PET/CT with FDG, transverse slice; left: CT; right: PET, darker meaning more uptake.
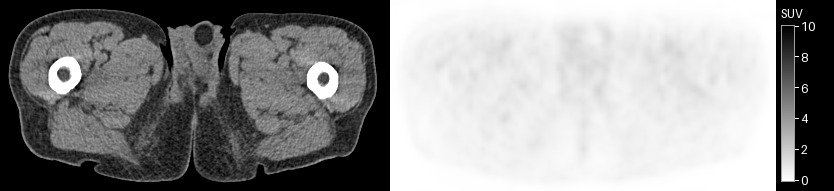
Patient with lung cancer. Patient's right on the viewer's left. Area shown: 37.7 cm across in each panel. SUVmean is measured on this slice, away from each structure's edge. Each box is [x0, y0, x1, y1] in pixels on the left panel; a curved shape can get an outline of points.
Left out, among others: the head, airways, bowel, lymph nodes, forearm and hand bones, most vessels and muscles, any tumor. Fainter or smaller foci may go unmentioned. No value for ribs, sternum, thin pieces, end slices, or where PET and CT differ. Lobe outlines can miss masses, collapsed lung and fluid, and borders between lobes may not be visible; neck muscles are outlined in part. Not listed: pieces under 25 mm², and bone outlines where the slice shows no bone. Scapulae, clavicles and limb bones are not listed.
Upper thighs.
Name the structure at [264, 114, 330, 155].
Left gluteus maximus, mean SUV 0.5.
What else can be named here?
Right gluteus maximus: [51, 108, 124, 152]; mean SUV 0.5